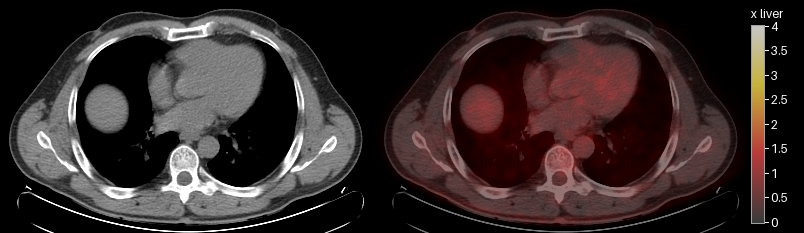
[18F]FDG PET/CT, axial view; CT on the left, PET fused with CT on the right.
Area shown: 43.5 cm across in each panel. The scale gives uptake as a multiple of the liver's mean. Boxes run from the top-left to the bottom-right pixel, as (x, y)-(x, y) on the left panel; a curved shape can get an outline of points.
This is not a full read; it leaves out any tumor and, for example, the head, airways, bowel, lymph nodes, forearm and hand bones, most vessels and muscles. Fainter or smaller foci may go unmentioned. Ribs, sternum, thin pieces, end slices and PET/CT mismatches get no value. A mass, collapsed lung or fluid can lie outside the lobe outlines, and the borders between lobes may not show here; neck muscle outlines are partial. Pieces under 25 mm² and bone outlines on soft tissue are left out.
Level of the lung bases and upper abdomen.
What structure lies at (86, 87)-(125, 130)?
Liver, here 0.8 times the whole liver's mean.
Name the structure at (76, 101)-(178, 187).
Right lower lobe, mean uptake 0.4 times the liver's.
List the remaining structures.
Right scapula: outline (40, 132) (47, 136) (56, 155) (77, 171) (70, 170) (57, 158) (50, 148) (44, 147) (39, 143) (37, 135)
Right atrium: (147, 65)-(171, 106); mean uptake 0.5 times the liver's
Left deep back muscles: (189, 193)-(229, 211); mean uptake 0.2 times the liver's
Aorta: (198, 135)-(220, 157) and (175, 75)-(194, 96); mean uptake 0.7 times the liver's
Right deep back muscles: (143, 193)-(179, 212); mean uptake 0.3 times the liver's
Left upper lobe: (244, 43)-(297, 118); mean uptake 0.2 times the liver's
Left ribs: (260, 36)-(279, 50) and (294, 80)-(303, 110) and outline (298, 136) (301, 137) (301, 142) (296, 157) (288, 169) (280, 176) (284, 168) (284, 160) and outline (200, 169) (218, 183) (235, 188) (253, 188) (255, 194) (240, 196) (224, 193) (211, 187) (203, 178)
Left scapula: outline (332, 137) (335, 138) (336, 142) (331, 150) (322, 151) (301, 169) (291, 171) (294, 167) (302, 166) (309, 161) (327, 140)
Myocardium: outline (239, 46) (249, 47) (256, 52) (261, 62) (261, 77) (250, 104) (243, 111) (230, 115) (223, 108) (236, 104) (246, 93) (252, 74) (250, 59) (237, 53) (225, 61) (214, 79) (203, 77) (203, 73) (227, 49); mean uptake 0.6 times the liver's
Left ventricle: (200, 54)-(251, 107); mean uptake 0.8 times the liver's
Right ventricle: (173, 40)-(227, 72); mean uptake 0.4 times the liver's
Sternum: (169, 25)-(206, 41)
Left atrium: (162, 95)-(220, 133); mean uptake 0.6 times the liver's
Vertebrae (parts of two levels): (161, 146)-(213, 194) and (180, 194)-(187, 201); mean uptake 0.7 times the liver's
Right middle lobe: (77, 37)-(169, 118); mean uptake 0.2 times the liver's
Left lower lobe: (208, 115)-(295, 187); mean uptake 0.3 times the liver's
Right ribs: (87, 42)-(109, 61) and (69, 89)-(75, 123) and (74, 145)-(91, 177) and (107, 187)-(133, 198)